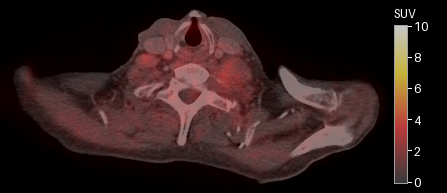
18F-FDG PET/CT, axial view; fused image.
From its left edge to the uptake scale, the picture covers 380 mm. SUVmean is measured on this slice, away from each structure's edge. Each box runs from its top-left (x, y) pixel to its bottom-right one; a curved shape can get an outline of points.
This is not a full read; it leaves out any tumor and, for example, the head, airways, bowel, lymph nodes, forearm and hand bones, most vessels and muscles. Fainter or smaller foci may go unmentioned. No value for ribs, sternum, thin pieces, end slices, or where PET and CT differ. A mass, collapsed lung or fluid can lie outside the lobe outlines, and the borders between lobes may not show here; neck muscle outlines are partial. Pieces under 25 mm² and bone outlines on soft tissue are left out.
The slice passes through the thoracic inlet.
[{"structure": "right thyroid lobe", "location": "(165, 35) to (173, 49)"}, {"structure": "left deep back muscles", "location": "(191, 109) to (221, 142)", "uptake": "SUVmean about 0.9"}, {"structure": "right deep back muscles", "location": "(148, 106) to (178, 139)", "uptake": "SUVmean about 1.3"}, {"structure": "left clavicle", "location": "outline (281, 67) (306, 87) (334, 93) (334, 108) (329, 111) (293, 96) (285, 86)", "uptake": "SUVmean about 0.7"}, {"structure": "left scapula", "location": "outline (349, 90) (356, 94) (360, 108) (349, 139) (291, 155) (307, 138) (342, 120) (342, 112) (334, 109) (336, 98)", "uptake": "SUVmean about 0.9"}, {"structure": "vertebrae (parts of two levels)", "location": "(175, 64) to (209, 83) and outline (171, 80) (186, 86) (177, 90) (178, 99) (184, 104) (192, 104) (201, 96) (204, 90) (198, 87) (214, 92) (230, 103) (227, 111) (210, 103) (199, 106) (190, 118) (181, 145) (178, 137) (182, 121) (178, 110) (166, 100) (151, 96) (167, 89)", "uptake": "SUVmean about 1.7"}, {"structure": "right rib", "location": "(135, 84) to (156, 96)"}]
A focus of increased uptake lies in the lower neck, left of the midline, at (221, 73) to (226, 80); peak SUV 3.3 in this picture.